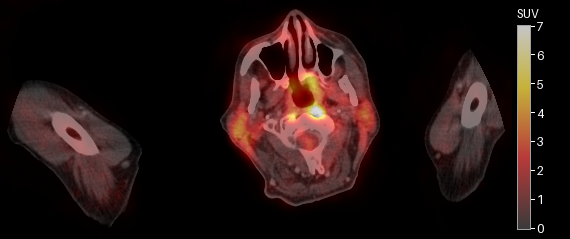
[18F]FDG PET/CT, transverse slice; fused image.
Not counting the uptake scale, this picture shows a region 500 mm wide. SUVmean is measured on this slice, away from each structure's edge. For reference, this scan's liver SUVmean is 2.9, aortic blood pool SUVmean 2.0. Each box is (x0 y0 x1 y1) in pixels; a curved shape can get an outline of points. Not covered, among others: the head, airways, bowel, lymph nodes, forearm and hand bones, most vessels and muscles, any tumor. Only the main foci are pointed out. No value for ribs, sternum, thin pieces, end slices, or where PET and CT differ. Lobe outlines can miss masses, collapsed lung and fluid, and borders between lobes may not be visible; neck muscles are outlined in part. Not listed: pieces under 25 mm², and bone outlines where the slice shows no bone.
Level of the upper cervical spine.
Anatomy and uptake:
Left humerus: (461 82 486 128); mean SUV 0.5
Right humerus: (51 112 98 155); mean SUV 1.0
Cervical vertebrae (parts of two levels): (297 113 328 134) and (264 115 296 142) and (320 115 333 131) and (301 141 323 174)
Focal uptake at the level of the upper neck, near the midline, next to the spine, at (307 101 325 119): peak above the display maximum of SUV 7. Focal uptake at the level of the upper neck, near the midline, in front of the spine, at (304 74 318 92): SUV up to 5.3 here. A focus of increased uptake lies at the edge of the spine, at (291 113 296 118); SUV up to 4.9 here. Uptake next to a vertebra can come from degenerative change or muscle, though infection, inflammation or a tumor can look alike.